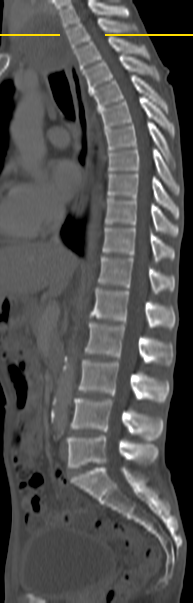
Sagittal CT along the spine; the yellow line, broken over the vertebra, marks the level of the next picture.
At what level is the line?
The slice is at T2.
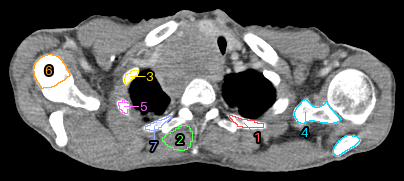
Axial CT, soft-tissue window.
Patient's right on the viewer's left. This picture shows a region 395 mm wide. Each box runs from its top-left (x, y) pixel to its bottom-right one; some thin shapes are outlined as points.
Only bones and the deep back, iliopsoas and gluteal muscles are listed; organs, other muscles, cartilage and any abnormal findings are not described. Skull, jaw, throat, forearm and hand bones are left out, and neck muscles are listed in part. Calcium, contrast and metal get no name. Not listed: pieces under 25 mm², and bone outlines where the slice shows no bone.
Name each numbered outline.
1: left 3rd rib
2: right deep back muscles
3: right 1st rib
4: left scapula
5: right 2nd rib
6: right humerus
7: right 3rd rib
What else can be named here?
T2 vertebra: (182, 79) to (214, 104)
Part of T3: (162, 117) to (183, 132) and (218, 120) to (235, 130) and (179, 110) to (190, 118) and (207, 110) to (217, 116)
Left 1st rib: (264, 71) to (278, 84)
Left 2nd rib: (273, 100) to (286, 113)
Left clavicle: (244, 33) to (278, 65)
Right clavicle: (144, 21) to (178, 45)
Left humerus: (327, 69) to (375, 123)
Right scapula: outline (70, 76) (82, 94) (95, 98) (99, 104) (90, 110) (79, 107) (65, 110) (66, 143) (60, 145) (49, 119) (61, 105) (49, 99) (42, 89) (54, 87)
Left deep back muscles: (202, 125) to (232, 150)